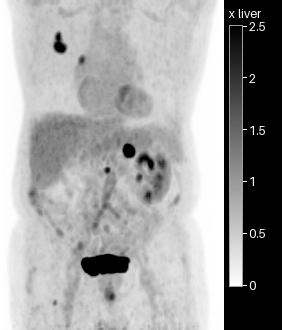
FDG PET maximum intensity projection (MIP), seen from the front, shoulders to thighs, in inverted gray scale.
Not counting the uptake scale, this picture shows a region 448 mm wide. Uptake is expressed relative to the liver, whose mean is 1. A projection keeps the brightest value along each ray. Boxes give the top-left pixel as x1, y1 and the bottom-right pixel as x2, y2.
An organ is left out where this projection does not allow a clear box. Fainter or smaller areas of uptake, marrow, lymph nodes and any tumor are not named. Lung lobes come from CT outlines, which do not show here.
Visible uptake, head to foot:
Liver: x1=27 y1=112 x2=126 y2=195; around 1.1 on the scale as projected
Spleen: x1=134 y1=124 x2=181 y2=170; around 0.8 on the scale as projected
Left kidney: x1=130 y1=147 x2=171 y2=213; peak above the display maximum of 2.5 x liver
Bladder: x1=80 y1=252 x2=130 y2=278; peak above the display maximum of 2.5 x liver
There is a focus of increased uptake in the right lung field, in or next to the upper lobe of the right lung (peak above the display maximum of 2.5 x liver), at x1=53 y1=32 x2=66 y2=53. There is a focus of increased uptake in the chest, right of the midline (up to 2.0 x liver), at x1=78 y1=57 x2=85 y2=65.